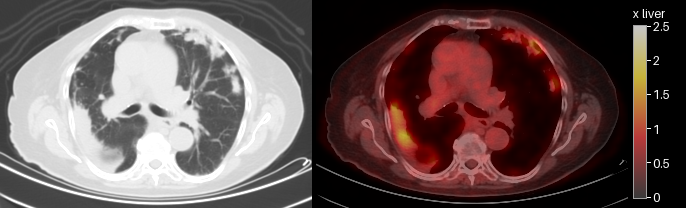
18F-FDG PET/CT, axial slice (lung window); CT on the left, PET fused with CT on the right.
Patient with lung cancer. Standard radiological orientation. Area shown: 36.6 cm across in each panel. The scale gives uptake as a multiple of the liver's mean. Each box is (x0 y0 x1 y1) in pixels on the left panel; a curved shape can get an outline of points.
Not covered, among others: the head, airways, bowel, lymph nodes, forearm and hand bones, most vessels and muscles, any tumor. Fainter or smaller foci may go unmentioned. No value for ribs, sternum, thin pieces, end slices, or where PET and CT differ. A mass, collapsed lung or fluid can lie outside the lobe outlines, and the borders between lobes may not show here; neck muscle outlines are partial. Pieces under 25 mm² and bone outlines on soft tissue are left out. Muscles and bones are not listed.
Chest.
Outlined structures:
- Lower lobe of the left lung: (176 118 240 174); about 0.2 x liver
- Upper lobe of the left lung: (160 29 245 121); about 0.2 x liver
- Aorta: (118 42 145 73) and (169 126 192 149); about 0.8 x liver
- Pulmonary artery: outline 156,48 170,57 173,68 171,91 186,111 193,112 195,116 192,120 168,110 152,89 141,82 151,53; about 0.7 x liver
Focal uptake in the chest, right of the midline, at (82 130 93 143): up to 1.7 x liver. A focus of increased uptake lies in the chest, right of the midline, at (76 106 81 118); up to 1.5 x liver.